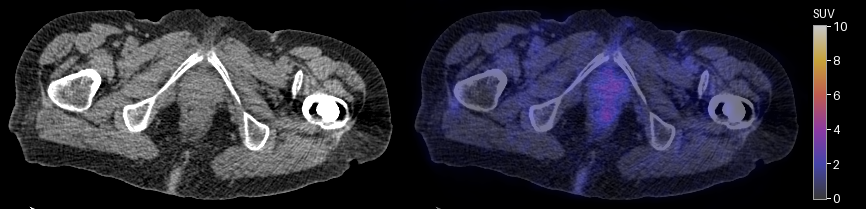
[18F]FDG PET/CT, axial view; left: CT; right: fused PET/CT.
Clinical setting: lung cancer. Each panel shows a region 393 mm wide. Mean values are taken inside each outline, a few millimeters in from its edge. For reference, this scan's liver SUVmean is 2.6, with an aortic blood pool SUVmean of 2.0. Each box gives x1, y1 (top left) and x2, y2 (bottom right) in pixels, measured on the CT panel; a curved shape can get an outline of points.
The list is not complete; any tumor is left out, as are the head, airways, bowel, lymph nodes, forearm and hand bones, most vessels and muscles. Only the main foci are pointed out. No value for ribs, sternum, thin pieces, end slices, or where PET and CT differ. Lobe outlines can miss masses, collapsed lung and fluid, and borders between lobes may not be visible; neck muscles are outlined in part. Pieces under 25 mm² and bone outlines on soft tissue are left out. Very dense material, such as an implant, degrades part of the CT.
Pelvic level.
Anatomy and uptake:
- Left gluteus maximus: x1=214 y1=138 x2=330 y2=179; SUVmean about 0.7
- Right gluteus maximus: x1=40 y1=112 x2=156 y2=159; SUVmean about 0.6
- Right iliopsoas: x1=90 y1=51 x2=109 y2=70; SUVmean about 1.2
- Left ischium and pubic bone: outline 212,49 225,67 242,110 268,128 268,136 257,150 244,143 244,123 237,104 220,72 207,60 207,52; SUVmean about 0.7
- Right ischium and pubic bone: outline 198,51 202,59 190,65 157,95 146,127 140,131 129,130 124,122 124,107 156,95 178,67; SUVmean about 0.9
- Left femur: x1=302 y1=93 x2=346 y2=128; SUVmean about 0.7
- Right femur: x1=48 y1=68 x2=100 y2=110; SUVmean about 0.6